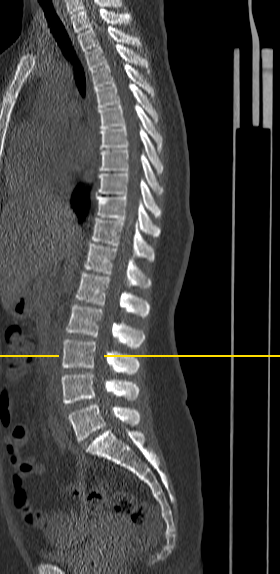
Sagittal CT along the spine; the yellow line, broken over the vertebra, marks the level of the next picture.
The line crosses the L3 vertebral body.
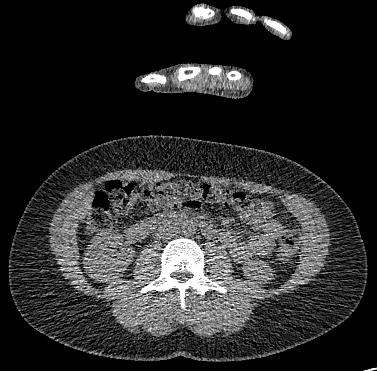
CT, axial slice, soft-tissue window.
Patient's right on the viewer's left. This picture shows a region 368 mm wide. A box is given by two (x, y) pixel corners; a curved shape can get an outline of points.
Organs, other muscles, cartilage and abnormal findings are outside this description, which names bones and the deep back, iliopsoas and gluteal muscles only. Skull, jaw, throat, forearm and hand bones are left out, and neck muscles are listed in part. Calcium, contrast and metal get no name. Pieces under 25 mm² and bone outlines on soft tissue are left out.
L3 vertebra: (142, 239)-(225, 299). The left deep back muscles are at (188, 293)-(247, 334). Right deep back muscles: (116, 295)-(178, 332). Left psoas at (205, 242)-(230, 280). The right psoas is at (134, 244)-(160, 278).